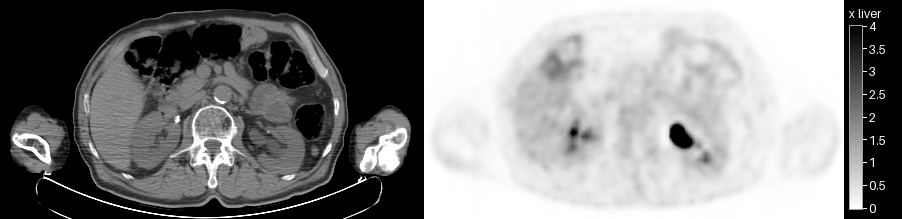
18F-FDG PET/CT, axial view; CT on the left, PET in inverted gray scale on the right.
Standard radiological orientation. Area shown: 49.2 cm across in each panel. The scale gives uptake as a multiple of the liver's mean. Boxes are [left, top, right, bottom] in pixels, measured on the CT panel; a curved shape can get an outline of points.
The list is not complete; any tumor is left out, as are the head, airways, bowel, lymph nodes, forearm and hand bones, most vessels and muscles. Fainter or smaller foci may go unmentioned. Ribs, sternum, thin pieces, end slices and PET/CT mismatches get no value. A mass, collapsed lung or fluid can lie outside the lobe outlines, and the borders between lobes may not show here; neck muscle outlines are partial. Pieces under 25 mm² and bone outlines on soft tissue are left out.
The slice passes through the abdomen.
| Structure | Location | Uptake |
|---|---|---|
| left kidney | [261, 126, 304, 172] | mean uptake 1.2 times the liver's |
| right kidney | [131, 112, 179, 167] | mean uptake 1.5 times the liver's |
| liver | [90, 54, 144, 170] | mean uptake on this slice 1.0 times the whole liver's mean |
| pancreas | [180, 75, 205, 93] | mean uptake 0.7 times the liver's |
| aorta | [213, 85, 231, 102] | mean uptake 0.8 times the liver's |
| inferior vena cava | [178, 96, 194, 108] | - |
| left deep back muscles | [219, 162, 277, 196] | mean uptake 0.4 times the liver's |
| right deep back muscles | [141, 165, 205, 195] | mean uptake 0.4 times the liver's |
| left psoas | [237, 133, 239, 143] | - |
| right psoas | [183, 127, 189, 144] | - |
| left humerus | [361, 128, 406, 170] | mean uptake 0.2 times the liver's |
| right humerus | [13, 134, 50, 162] | mean uptake 0.1 times the liver's |
| vertebrae (parts of two levels) | [171, 105, 241, 165] and [200, 153, 225, 187] | mean uptake 0.9 times the liver's |
| right ribs | [84, 95, 88, 112] and [89, 143, 97, 156] and [123, 174, 131, 178] | - |
| left ribs | [334, 99, 338, 114] and [323, 144, 331, 155] and [283, 175, 294, 178] | - |
On PET there is increased uptake at [278, 153, 284, 162], in or next to the left kidney (peak uptake 2.7 times the liver's mean). Increased uptake in or close to the right kidney lies at [144, 122, 154, 151] and [156, 131, 167, 140]; highest among them: peak above 4 times the liver's mean, the top of the scale.
There is also increased uptake at [245, 123, 270, 149] and [128, 57, 136, 75] (brightest of these: peak above 4 times the liver's mean, the top of the scale).